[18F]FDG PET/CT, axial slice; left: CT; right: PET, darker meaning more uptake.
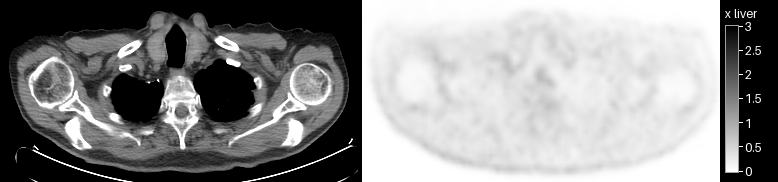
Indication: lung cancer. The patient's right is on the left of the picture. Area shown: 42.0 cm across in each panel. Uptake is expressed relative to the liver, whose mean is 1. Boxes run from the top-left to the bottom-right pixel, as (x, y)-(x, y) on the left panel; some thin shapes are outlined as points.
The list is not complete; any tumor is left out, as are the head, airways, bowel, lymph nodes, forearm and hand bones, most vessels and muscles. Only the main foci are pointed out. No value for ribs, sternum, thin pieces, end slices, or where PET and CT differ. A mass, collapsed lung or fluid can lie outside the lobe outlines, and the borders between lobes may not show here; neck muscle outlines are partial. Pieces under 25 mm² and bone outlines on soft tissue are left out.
Lower neck and top of the chest.
Anatomy and uptake:
Left upper lobe: (195, 60)-(254, 120); mean uptake 0.2 times the liver's
Right upper lobe: (113, 75)-(162, 121); mean uptake 0.3 times the liver's
Left thyroid lobe: (185, 30)-(200, 63); mean uptake 0.5 times the liver's
Right thyroid lobe: (150, 32)-(165, 61); mean uptake 0.4 times the liver's
Left deep back muscles: (187, 123)-(210, 144); mean uptake 0.4 times the liver's
Right deep back muscles: (153, 124)-(177, 145); mean uptake 0.4 times the liver's
Left clavicle: (217, 37)-(238, 51)
Right clavicle: (118, 41)-(139, 57)
Left humerus: (290, 63)-(331, 105); mean uptake 0.1 times the liver's
Right humerus: (29, 58)-(73, 108); mean uptake 0.1 times the liver's
Left scapula: outline (289, 92) (306, 107) (285, 114) (276, 121) (260, 127) (273, 119) (274, 109) (287, 98) and (284, 117)-(303, 144); mean uptake 0.3 times the liver's
Right scapula: outline (74, 91) (90, 108) (94, 120) (108, 124) (116, 131) (128, 133) (140, 143) (136, 145) (130, 141) (121, 141) (116, 135) (105, 133) (96, 123) (82, 118) (79, 130) (89, 146) (76, 146) (65, 131) (65, 125) (74, 114) (58, 108); mean uptake 0.3 times the liver's
Vertebrae (parts of two levels): (164, 77)-(194, 99) and outline (192, 99) (198, 118) (185, 132) (182, 149) (178, 132) (162, 117) (170, 102); mean uptake 0.5 times the liver's
Right ribs: (119, 65)-(131, 71) and (104, 86)-(110, 96) and (160, 99)-(166, 109) and (110, 113)-(121, 123)
Left ribs: (227, 59)-(239, 67) and (254, 78)-(261, 88) and (195, 96)-(200, 105) and (251, 104)-(260, 116)